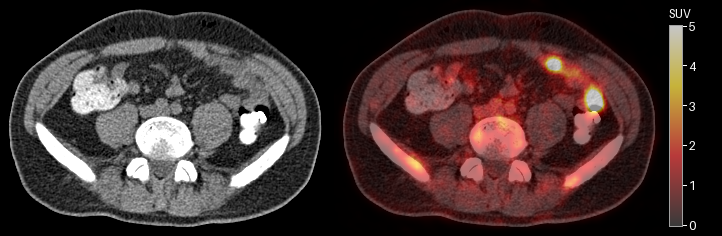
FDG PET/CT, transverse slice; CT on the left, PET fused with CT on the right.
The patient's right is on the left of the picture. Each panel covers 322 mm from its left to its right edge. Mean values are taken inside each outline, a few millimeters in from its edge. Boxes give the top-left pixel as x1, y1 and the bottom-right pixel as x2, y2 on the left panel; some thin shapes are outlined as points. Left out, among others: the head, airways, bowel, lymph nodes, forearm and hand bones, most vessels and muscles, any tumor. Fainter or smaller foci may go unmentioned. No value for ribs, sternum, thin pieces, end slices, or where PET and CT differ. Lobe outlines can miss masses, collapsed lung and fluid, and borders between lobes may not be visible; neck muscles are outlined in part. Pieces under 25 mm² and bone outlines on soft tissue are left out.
Level of the iliac crests.
The left common iliac artery is at x1=170 y1=103 x2=182 y2=114. The right common iliac artery is at x1=155 y1=98 x2=168 y2=108. Left common iliac vein at x1=157 y1=109 x2=168 y2=114. Right common iliac vein: x1=140 y1=106 x2=156 y2=117. The left deep back muscles are at x1=169 y1=178 x2=226 y2=214, SUVmean about 0.8. The right deep back muscles are at x1=97 y1=169 x2=157 y2=211, SUVmean about 0.8. Left psoas, x1=194 y1=104 x2=229 y2=149, SUVmean about 0.7. Right psoas x1=97 y1=104 x2=136 y2=145: SUVmean about 0.7. Left ilium outline 286,133 288,142 271,165 245,185 230,185 235,175 254,163: SUVmean about 1.4. Right ilium, outline 37,123 83,161 93,172 94,180 81,179 53,156 38,136, SUVmean about 1.6. Vertebrae (parts of two levels) x1=135 y1=117 x2=191 y2=156 and x1=126 y1=158 x2=145 y2=176 and x1=178 y1=161 x2=196 y2=180 and x1=134 y1=166 x2=148 y2=179 and x1=175 y1=167 x2=188 y2=180: SUVmean about 2.0.
There is increased uptake outside the named organs at x1=252 y1=89 x2=268 y2=111 and x1=213 y1=58 x2=226 y2=70 (highest among them: peak over SUV 5, where the scale ends).